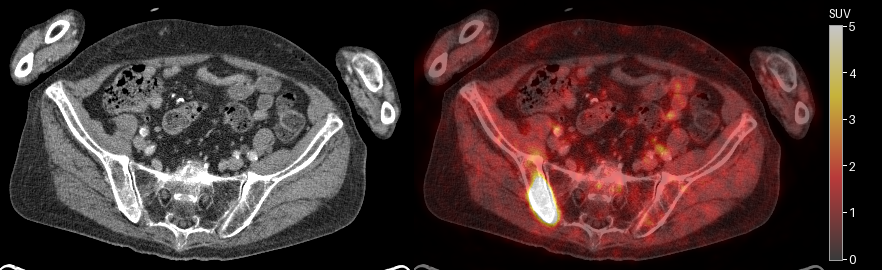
FDG PET/CT, axial view; left: CT; right: fused PET/CT.
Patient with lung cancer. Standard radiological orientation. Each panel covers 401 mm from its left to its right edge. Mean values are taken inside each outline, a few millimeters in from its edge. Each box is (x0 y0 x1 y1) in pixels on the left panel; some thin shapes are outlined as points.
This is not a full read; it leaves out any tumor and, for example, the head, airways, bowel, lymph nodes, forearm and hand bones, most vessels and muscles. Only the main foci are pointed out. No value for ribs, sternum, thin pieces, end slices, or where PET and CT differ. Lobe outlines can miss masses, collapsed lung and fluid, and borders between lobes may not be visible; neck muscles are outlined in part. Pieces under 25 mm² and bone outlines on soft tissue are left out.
The slice passes through the pelvis.
Structures:
Left iliac artery: (247 150 257 160)
Right iliac artery: (139 127 147 135)
Left iliac vein: (227 158 243 169)
Right iliac vein: (133 136 146 149)
Left deep back muscles: (190 235 212 246)
Right deep back muscles: (147 227 175 244); SUVmean 1.2
Left gluteus maximus: (234 202 315 243); SUVmean 1.2
Right gluteus maximus: outline 54,170 69,174 74,181 100,196 137,228 138,234 111,229 65,203 51,184; SUVmean 0.9
Left gluteus medius: outline 338,144 346,147 346,164 334,189 321,195 279,201 262,209 271,194 317,170; SUVmean 1.3
Right gluteus medius: outline 44,116 49,116 66,140 103,174 109,185 107,192 96,189 51,160 45,146; SUVmean 1.1
Left gluteus minimus: outline 330,141 332,144 329,150 317,166 302,173 294,180 284,183 282,181 290,174 306,167
Right gluteus minimus: outline 50,104 58,110 73,135 87,152 70,140 48,107
Left iliopsoas: (253 122 321 172); SUVmean 1.2
Right iliopsoas: (74 104 137 153); SUVmean 1.4
Left ilium: outline 330,113 340,119 341,126 324,142 317,155 306,166 274,184 249,223 237,234 224,237 222,228 241,200 248,174 275,173 294,162 324,126; SUVmean 1.4
Right ilium: outline 56,82 60,82 64,95 90,137 111,153 126,156 137,199 137,221 130,220 119,209 101,159 74,135 61,108 48,95 47,88; SUVmean 1.6 away from the focus
Sacrum: (130 164 244 238); SUVmean 1.1
Focal uptake at the edge of the right ilium, at (114 176 143 223): peak above SUV 5, the top of the scale.